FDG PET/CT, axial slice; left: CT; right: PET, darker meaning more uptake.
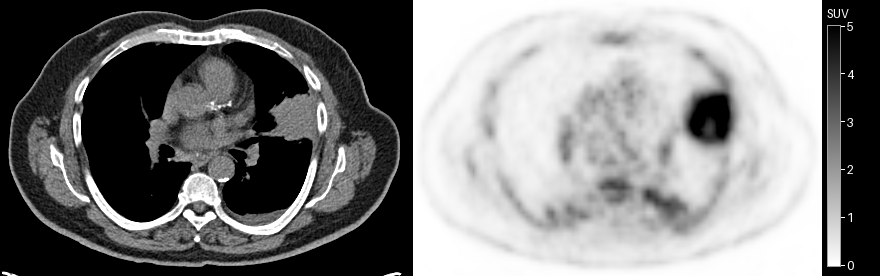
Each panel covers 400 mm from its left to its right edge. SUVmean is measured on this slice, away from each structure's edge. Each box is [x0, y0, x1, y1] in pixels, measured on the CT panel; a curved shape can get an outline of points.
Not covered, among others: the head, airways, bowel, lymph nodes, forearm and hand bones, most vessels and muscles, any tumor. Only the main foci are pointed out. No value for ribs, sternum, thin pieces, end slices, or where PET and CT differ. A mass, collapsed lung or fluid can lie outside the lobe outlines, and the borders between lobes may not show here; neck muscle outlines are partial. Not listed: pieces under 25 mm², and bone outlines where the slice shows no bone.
Chest.
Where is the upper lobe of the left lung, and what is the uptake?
Outline 229,44 253,44 274,52 302,76 308,89 281,96 277,105 263,114 272,116 272,128 260,133 278,136 293,144 310,143 308,165 261,155 257,141 247,143 250,138 257,137 254,131 258,114 255,82 224,51; mean SUV 0.6.
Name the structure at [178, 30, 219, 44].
Sternum.
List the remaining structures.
Upper lobe of the right lung: [81, 44, 203, 185]; mean SUV 0.3
Right atrium: [166, 86, 173, 101]
Lower lobe of the left lung: [223, 156, 306, 222]; mean SUV 0.9 outside the focus
Right scapula: outline 51,146 61,155 65,174 72,188 85,196 88,199 87,201 79,198 69,188 62,170 51,159
Left atrium: [186, 126, 209, 146]
Right paraspinal muscles: [158, 221, 193, 243]; mean SUV 0.8
Middle lobe of the right lung: [144, 130, 148, 138]
Right ventricular outflow tract where it becomes the main pulmonary artery: [197, 58, 236, 100]; mean SUV 1.3
Lower lobe of the right lung: [98, 153, 189, 220]; mean SUV 0.9
Right ribs: [101, 39, 131, 65] and [75, 79, 88, 103] and [73, 115, 80, 146] and outline 87,176 109,208 134,223 151,223 166,215 179,204 180,195 185,206 160,225 126,228 101,209 90,191
Pulmonary artery: [149, 135, 165, 149] and [250, 152, 259, 163]
Vertebra: [183, 173, 217, 205] and [183, 212, 216, 228]; mean SUV 2.8
Left ribs: [261, 42, 291, 55] and [304, 67, 319, 89] and [318, 104, 325, 132] and outline 314,161 313,180 302,205 277,231 269,234 242,231 216,212 215,205 219,201 222,211 244,226 262,227 274,223 295,202 303,188 307,170
Aorta: [175, 86, 208, 115] and [207, 156, 234, 181]; mean SUV 1.6
Left paraspinal muscles: [203, 223, 240, 246]; mean SUV 1.0
Left scapula: outline 341,149 345,157 343,170 333,177 326,194 308,206 313,199 319,197 326,190
There is a focus of increased uptake in the chest, left of the midline, next to the upper lobe of the left lung and a left rib (peak above the display maximum of SUV 5), at [273, 92, 317, 142]. A focus of increased uptake lies in the lower lobe of the left lung, at [232, 190, 263, 211]; SUV up to 4.1 here.